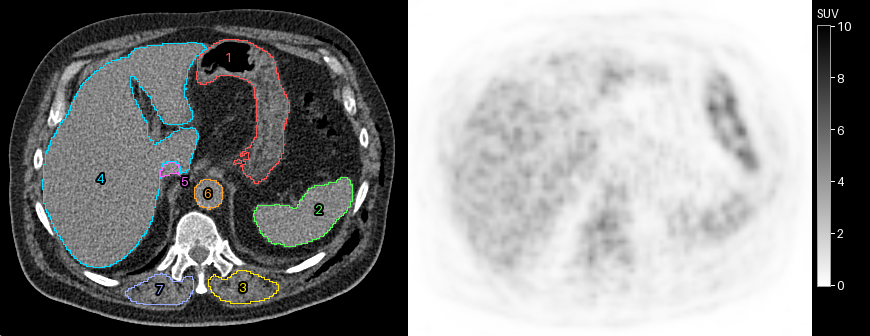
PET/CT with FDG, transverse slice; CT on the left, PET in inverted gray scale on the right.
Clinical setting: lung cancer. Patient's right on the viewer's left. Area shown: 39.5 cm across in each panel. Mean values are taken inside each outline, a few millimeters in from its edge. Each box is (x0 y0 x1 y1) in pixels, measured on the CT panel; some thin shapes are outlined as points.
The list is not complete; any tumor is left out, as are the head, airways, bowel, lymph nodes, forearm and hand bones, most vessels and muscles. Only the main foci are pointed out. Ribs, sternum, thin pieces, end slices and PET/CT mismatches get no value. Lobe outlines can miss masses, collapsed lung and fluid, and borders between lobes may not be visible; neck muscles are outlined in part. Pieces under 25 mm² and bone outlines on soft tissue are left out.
Abdomen.
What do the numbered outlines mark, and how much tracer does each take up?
1: stomach, SUVmean 0.9, below the liver
2: spleen, SUVmean 2.0, similar to the liver
3: left deep back muscles, SUVmean 0.7
4: liver, SUVmean 2.1
5: inferior vena cava
6: aorta, SUVmean 2.3, similar to the liver
7: right deep back muscles, SUVmean 0.8
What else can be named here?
Right adrenal gland: (159 184 164 203)
Portal and splenic vein: (150 120 159 139)
Vertebrae (parts of two levels): (173 211 232 280) and (196 274 206 292); SUVmean 3.0
Right ribs: (48 108 59 123) and (34 148 41 167) and (36 202 52 233) and (157 247 175 269) and (83 271 116 284)
Left ribs: (345 99 355 112) and (360 128 367 146) and (354 180 367 210) and (222 241 242 264) and (288 253 324 272)
There is increased uptake outside the named organs at (316 95 328 118), (330 149 345 166), (301 102 310 121) and (327 124 337 135) (highest among them: peak SUV 6.0 in this picture).